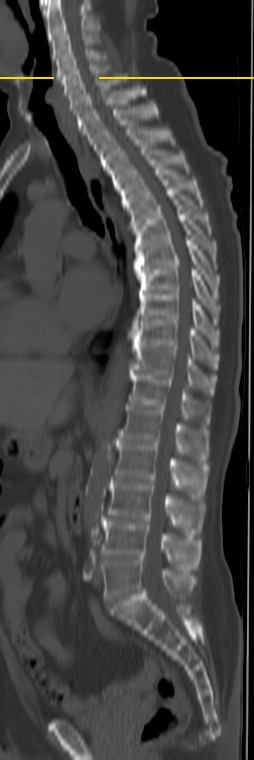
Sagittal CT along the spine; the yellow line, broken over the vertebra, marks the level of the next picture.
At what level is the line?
The line runs through the body of C5.
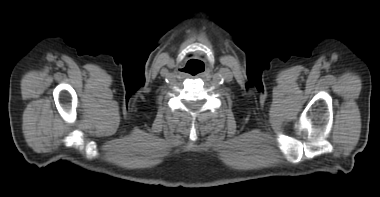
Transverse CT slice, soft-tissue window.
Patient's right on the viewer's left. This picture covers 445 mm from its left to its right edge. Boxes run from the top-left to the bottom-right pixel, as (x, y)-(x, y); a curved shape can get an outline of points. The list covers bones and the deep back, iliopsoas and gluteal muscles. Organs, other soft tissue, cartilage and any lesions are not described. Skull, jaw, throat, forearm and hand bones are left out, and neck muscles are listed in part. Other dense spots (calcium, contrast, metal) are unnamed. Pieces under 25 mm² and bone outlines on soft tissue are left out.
[{"structure": "C5 vertebra", "location": "(169, 79)-(219, 111)"}, {"structure": "part of C6", "location": "(190, 124)-(196, 139)"}, {"structure": "left clavicle", "location": "(278, 135)-(302, 160)"}, {"structure": "right clavicle", "location": "(88, 143)-(94, 153)"}, {"structure": "left humerus", "location": "(301, 91)-(331, 142)"}, {"structure": "right humerus", "location": "(53, 83)-(76, 121)"}, {"structure": "left scapula", "location": "(302, 135)-(330, 156)"}, {"structure": "right scapula", "location": "(67, 131)-(80, 144)"}, {"structure": "left deep back muscles (part)", "location": "(200, 117)-(218, 138)"}, {"structure": "right deep back muscles (part)", "location": "(167, 122)-(183, 136)"}]